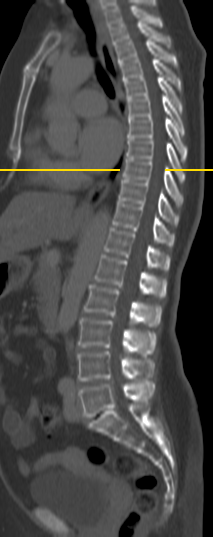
The yellow line on this side view shows where the following axial slice lies.
Level: T9.
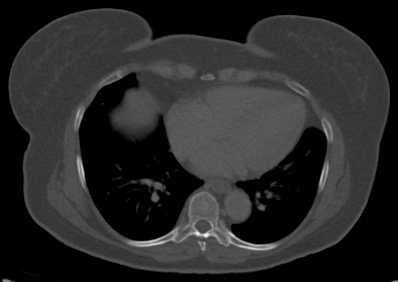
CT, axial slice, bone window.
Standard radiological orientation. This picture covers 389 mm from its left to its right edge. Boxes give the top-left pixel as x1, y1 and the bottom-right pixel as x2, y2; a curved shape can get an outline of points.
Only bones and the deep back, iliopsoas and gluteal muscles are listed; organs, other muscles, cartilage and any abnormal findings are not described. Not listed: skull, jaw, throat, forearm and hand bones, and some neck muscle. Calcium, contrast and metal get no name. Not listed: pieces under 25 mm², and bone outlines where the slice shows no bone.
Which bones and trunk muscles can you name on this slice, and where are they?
Part of T8 at x1=197 y1=241 x2=205 y2=249. T9 vertebra at x1=174 y1=192 x2=228 y2=245. The left 6th rib is at x1=288 y1=82 x2=309 y2=97. Left 7th rib at x1=322 y1=118 x2=332 y2=141. Left 8th rib: x1=319 y1=162 x2=327 y2=190. The left 9th rib is at outline 221,222 228,231 248,244 277,244 269,249 248,249 236,246 225,235 220,225. The right 6th rib is at x1=99 y1=71 x2=121 y2=86. The right 7th rib is at x1=74 y1=107 x2=84 y2=130. Right 8th rib at x1=78 y1=156 x2=86 y2=190. Right 9th rib at outline 180,226 182,226 173,239 163,243 136,246 127,241 152,241. The left deep back muscles are at x1=207 y1=241 x2=244 y2=260. Right deep back muscles at x1=161 y1=239 x2=198 y2=257.